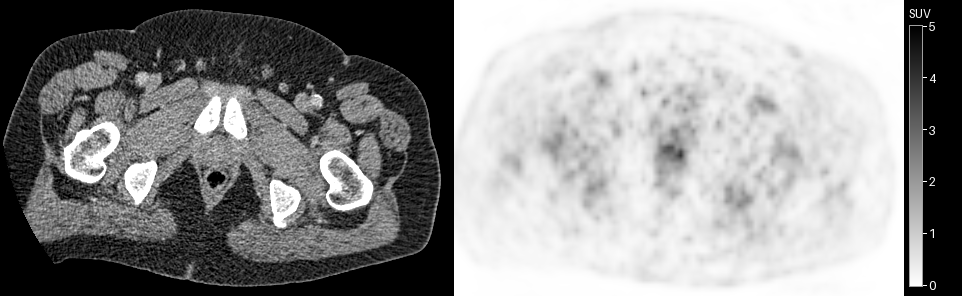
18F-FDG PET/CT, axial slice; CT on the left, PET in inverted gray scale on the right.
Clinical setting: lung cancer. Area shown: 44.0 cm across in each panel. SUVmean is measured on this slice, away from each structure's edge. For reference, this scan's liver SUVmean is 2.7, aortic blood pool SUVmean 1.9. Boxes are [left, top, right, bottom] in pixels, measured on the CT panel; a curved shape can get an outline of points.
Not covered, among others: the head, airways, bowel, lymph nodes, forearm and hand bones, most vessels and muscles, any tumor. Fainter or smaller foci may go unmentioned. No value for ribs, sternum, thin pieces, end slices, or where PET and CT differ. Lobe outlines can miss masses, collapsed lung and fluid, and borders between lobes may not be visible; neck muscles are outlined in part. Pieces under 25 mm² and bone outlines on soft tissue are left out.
The slice passes through the pelvis.
[{"structure": "left femoral artery", "location": "[311, 94, 322, 105]"}, {"structure": "right femoral artery", "location": "[137, 72, 146, 84]"}, {"structure": "left femoral vein", "location": "[298, 97, 303, 104]"}, {"structure": "right femoral vein", "location": "[149, 75, 159, 85]"}, {"structure": "left gluteus maximus", "location": "[231, 203, 393, 259]", "uptake": "mean SUV 0.5"}, {"structure": "right gluteus maximus", "location": "[34, 183, 174, 239]", "uptake": "mean SUV 0.4"}, {"structure": "left iliopsoas muscle", "location": "[324, 120, 350, 147]", "uptake": "mean SUV 0.8"}, {"structure": "right iliopsoas muscle", "location": "[95, 91, 125, 116]", "uptake": "mean SUV 0.6"}, {"structure": "left ischium", "location": "[269, 180, 299, 227]", "uptake": "mean SUV 1.7"}, {"structure": "left pubis", "location": "[223, 97, 247, 139]", "uptake": "mean SUV 1.4"}, {"structure": "right ischium", "location": "[124, 160, 156, 204]", "uptake": "mean SUV 1.4"}, {"structure": "right pubis", "location": "[195, 95, 220, 133]", "uptake": "mean SUV 1.0"}, {"structure": "left femur", "location": "[320, 150, 372, 210]", "uptake": "mean SUV 0.7"}, {"structure": "right femur", "location": "[64, 122, 119, 182]", "uptake": "mean SUV 1.0"}]